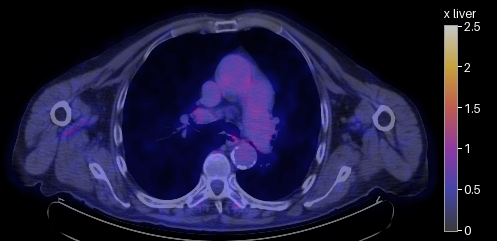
18F-FDG PET/CT, axial view; PET fused with CT.
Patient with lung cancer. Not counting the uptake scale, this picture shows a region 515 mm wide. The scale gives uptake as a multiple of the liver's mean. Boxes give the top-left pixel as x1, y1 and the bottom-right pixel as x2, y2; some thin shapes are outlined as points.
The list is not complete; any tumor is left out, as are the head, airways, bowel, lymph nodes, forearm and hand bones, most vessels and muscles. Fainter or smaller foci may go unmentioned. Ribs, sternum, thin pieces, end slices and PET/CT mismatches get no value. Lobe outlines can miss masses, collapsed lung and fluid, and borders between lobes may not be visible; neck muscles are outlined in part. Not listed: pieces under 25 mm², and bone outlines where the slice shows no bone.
The slice passes through the chest.
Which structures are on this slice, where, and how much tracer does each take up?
Left lower lobe, x1=237 y1=150 x2=310 y2=199, mean uptake 0.2 times the liver's. Right lower lobe, x1=137 y1=135 x2=223 y2=198, mean uptake 0.2 times the liver's. The left upper lobe is at x1=241 y1=29 x2=320 y2=158, mean uptake 0.2 times the liver's. Right upper lobe, x1=123 y1=34 x2=240 y2=180, mean uptake 0.2 times the liver's. Aorta, x1=218 y1=56 x2=250 y2=94 and x1=232 y1=141 x2=256 y2=167, mean uptake 0.7 times the liver's. The pulmonary artery is at x1=245 y1=83 x2=269 y2=147, mean uptake 0.7 times the liver's. The left deep back muscles are at x1=223 y1=201 x2=250 y2=216. Right deep back muscles, x1=185 y1=201 x2=214 y2=215, mean uptake 0.4 times the liver's. Left humerus, x1=373 y1=105 x2=394 y2=130, mean uptake 0.2 times the liver's. Right humerus, x1=51 y1=100 x2=70 y2=124, mean uptake 0.2 times the liver's. The left scapula is at outline 344,165 350,167 350,172 345,179 337,182 322,198 310,205 305,205 306,202 323,196 329,190. Right scapula: outline 92,162 99,164 115,195 124,203 128,203 128,206 125,206 114,196 104,179 98,178 93,174 89,166. Sternum at x1=215 y1=21 x2=236 y2=31. Vertebrae (parts of two levels) at x1=204 y1=154 x2=229 y2=178 and outline 208,177 214,178 209,182 209,187 215,196 223,191 222,179 225,179 228,187 237,194 244,206 240,207 227,196 210,196 191,207 188,206 188,203 206,187 and x1=214 y1=198 x2=221 y2=211. Right ribs at x1=144 y1=37 x2=166 y2=59 and x1=117 y1=88 x2=126 y2=110 and x1=114 y1=127 x2=122 y2=145 and x1=117 y1=157 x2=126 y2=176 and outline 201,177 204,179 203,187 180,206 150,206 137,195 141,193 158,200 174,200 189,193. Left ribs: x1=293 y1=41 x2=312 y2=68 and x1=321 y1=103 x2=327 y2=131 and x1=316 y1=144 x2=324 y2=163 and outline 232,175 239,187 251,197 261,201 281,202 286,206 282,209 269,209 250,205 231,186 and x1=302 y1=176 x2=314 y2=193.